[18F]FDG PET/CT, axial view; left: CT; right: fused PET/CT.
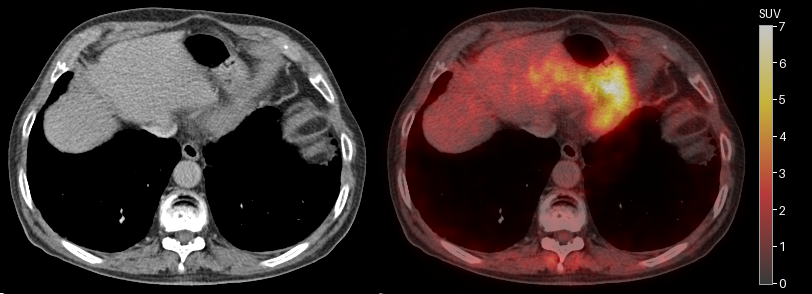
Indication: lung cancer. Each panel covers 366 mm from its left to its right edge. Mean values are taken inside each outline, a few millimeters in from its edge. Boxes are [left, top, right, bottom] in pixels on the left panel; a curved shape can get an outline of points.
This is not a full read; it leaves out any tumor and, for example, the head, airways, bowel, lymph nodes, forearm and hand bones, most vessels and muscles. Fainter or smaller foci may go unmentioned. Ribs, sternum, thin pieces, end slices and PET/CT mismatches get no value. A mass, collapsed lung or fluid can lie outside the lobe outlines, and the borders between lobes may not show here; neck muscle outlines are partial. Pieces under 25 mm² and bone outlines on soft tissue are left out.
Lower chest and upper abdomen.
The liver is at [45, 32, 213, 151], mean SUV 2.0. Lower lobe of the left lung, [203, 107, 341, 251], mean SUV 0.3, well below the liver. Lower lobe of the right lung, [28, 109, 179, 251], mean SUV 0.3, well below the liver. The middle lobe of the right lung is at [48, 72, 72, 103]. Stomach with its contents [183, 33, 247, 92]: mean SUV 2.0; within 1 cm of its outline or inside it: peak above the display maximum of SUV 7. The heart muscle is at [206, 103, 244, 134], SUV up to 5.7 here. The aorta is at [173, 161, 201, 188], mean SUV 0.9, below the liver. The IVC is at [142, 123, 175, 137]. The left paraspinal muscles are at [188, 252, 247, 271], mean SUV 1.6. Right paraspinal muscles [125, 250, 176, 271]: mean SUV 1.7. The vertebra is at [160, 197, 205, 231] and [163, 241, 204, 260]. Right ribs at [51, 61, 67, 82] and [23, 112, 35, 137] and [20, 172, 32, 208] and [63, 243, 101, 262]. Left ribs at [310, 75, 333, 102] and [342, 133, 352, 160] and [334, 187, 347, 219] and [260, 244, 306, 265].